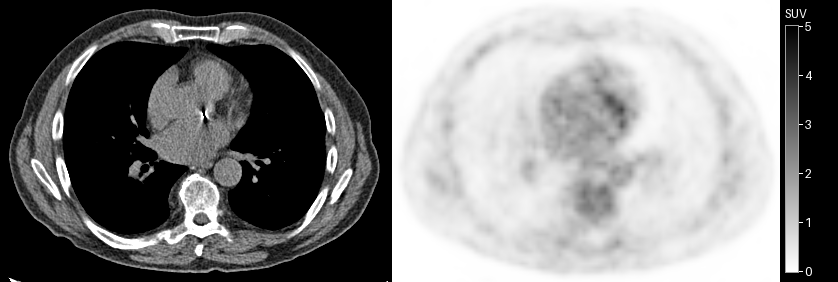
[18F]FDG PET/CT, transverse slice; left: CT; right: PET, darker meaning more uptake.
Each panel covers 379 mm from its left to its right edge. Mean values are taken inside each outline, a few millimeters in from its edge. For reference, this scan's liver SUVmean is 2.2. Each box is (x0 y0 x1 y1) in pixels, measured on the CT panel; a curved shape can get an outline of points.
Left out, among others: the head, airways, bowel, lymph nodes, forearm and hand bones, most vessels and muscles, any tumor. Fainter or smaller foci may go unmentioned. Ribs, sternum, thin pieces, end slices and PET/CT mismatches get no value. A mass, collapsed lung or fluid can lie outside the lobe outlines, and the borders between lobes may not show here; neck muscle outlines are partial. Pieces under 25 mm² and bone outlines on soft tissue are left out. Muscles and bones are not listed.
The slice passes through the chest.
| Structure | Location | Uptake |
|---|---|---|
| left lower lobe | (229 128 323 229) | SUVmean about 0.5, well below the liver |
| right lower lobe | (70 160 185 233) and (143 151 156 159) | SUVmean about 0.4, well below the liver |
| right middle lobe | (64 47 185 175) | SUVmean about 0.4, well below the liver |
| left upper lobe | (209 45 325 144) | SUVmean about 0.2, well below the liver |
| right upper lobe | (107 42 157 49) | - |
| myocardium | (227 93 246 110) | - |
| left atrium | (160 122 226 162) | SUVmean about 1.7, below the liver |
| right atrium | (146 74 169 124) | SUVmean about 1.5, below the liver |
| right ventricle | (187 57 231 96) | SUVmean about 1.6, below the liver |
| aorta | (166 88 197 119) and (213 157 242 186) | SUVmean about 1.8, below the liver |